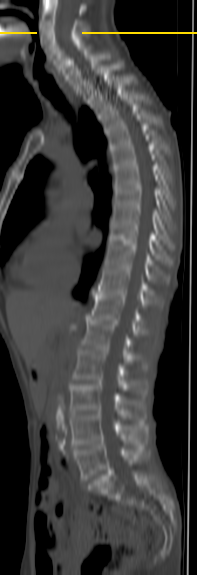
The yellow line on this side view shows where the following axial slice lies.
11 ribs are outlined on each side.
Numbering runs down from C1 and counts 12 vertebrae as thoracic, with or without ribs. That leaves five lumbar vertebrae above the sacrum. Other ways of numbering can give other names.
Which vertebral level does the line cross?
The line runs through the body of C3.
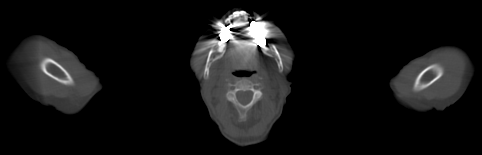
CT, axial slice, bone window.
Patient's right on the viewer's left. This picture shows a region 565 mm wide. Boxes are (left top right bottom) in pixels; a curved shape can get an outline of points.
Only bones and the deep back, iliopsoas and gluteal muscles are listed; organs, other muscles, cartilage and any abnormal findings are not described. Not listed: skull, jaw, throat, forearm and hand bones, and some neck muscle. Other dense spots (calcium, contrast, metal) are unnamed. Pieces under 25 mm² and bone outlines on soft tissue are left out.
[{"structure": "part of C2", "location": "(231 100 256 121)"}, {"structure": "C3 vertebra", "location": "(226 79 262 105)"}, {"structure": "left humerus", "location": "(414 63 445 90)"}, {"structure": "right humerus", "location": "(38 56 73 84)"}]